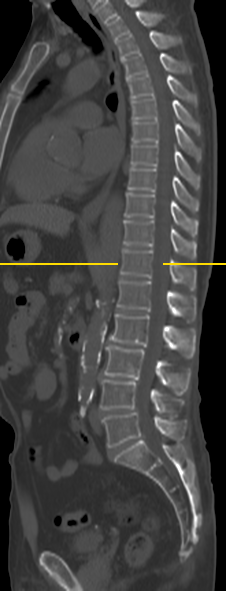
Sagittal CT along the spine; the yellow line, broken over the vertebra, marks the level of the next picture.
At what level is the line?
The line runs through the body of T12.
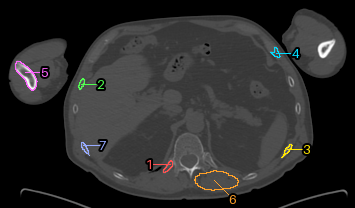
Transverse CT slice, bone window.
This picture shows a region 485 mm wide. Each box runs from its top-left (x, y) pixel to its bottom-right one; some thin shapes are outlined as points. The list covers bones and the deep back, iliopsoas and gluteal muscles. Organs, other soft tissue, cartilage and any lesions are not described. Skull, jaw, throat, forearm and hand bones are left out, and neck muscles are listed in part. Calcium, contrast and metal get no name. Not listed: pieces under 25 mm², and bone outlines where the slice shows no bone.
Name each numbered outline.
1: right rib 12
2: right rib 8
3: left rib 10
4: left rib 7
5: right humerus
6: left paraspinal muscles
7: right rib 10
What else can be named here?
T12: (173, 133) to (209, 177)
Left rib 8: (289, 76) to (293, 86)
Left rib 9: (295, 102) to (300, 113)
Left rib 11: (243, 172) to (256, 179)
Left rib 12: (205, 154) to (216, 167)
Right rib 9: (73, 104) to (77, 112)
Right rib 11: (113, 172) to (126, 179)
Left humerus: (317, 39) to (334, 58)
Right paraspinal muscles: (138, 173) to (187, 190)